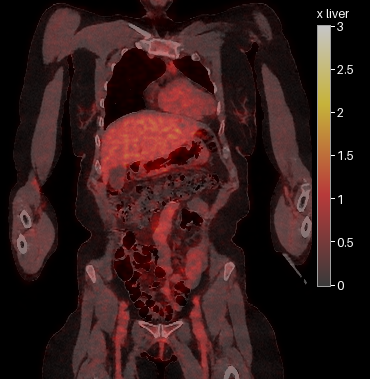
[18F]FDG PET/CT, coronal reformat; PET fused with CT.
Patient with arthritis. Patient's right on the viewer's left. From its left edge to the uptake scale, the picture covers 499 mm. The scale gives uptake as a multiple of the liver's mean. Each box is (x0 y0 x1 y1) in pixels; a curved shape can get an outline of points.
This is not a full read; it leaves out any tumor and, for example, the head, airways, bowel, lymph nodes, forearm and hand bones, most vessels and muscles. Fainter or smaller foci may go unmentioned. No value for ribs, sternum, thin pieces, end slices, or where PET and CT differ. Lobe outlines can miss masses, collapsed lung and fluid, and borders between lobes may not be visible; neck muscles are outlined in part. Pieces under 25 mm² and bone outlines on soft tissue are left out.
The plane lies in the front part of the trunk.
Gallbladder (108 164 125 187): mean uptake 0.4 times the liver's. The liver is at (101 109 202 182), here 1.0 times the whole liver's mean. Right middle lobe (104 78 155 124): mean uptake 0.1 times the liver's. Left upper lobe, (174 56 213 90), mean uptake 0.2 times the liver's. The right upper lobe is at (107 49 165 87), mean uptake 0.2 times the liver's. Stomach (138 136 207 175): mean uptake 0.6 times the liver's. Myocardium at (196 93 215 114). Right ventricle, (157 78 203 118), mean uptake 0.8 times the liver's. The left external iliac or femoral artery is at (193 296 199 317). The right external iliac or femoral artery is at outline 122,300 125,301 126,305 123,309 123,312 121,313 120,328 118,332 117,326 119,324 119,306. Left external iliac or femoral vein, (190 306 199 329), mean uptake 0.7 times the liver's. Right femoral vein: (121 310 128 328). Left iliopsoas, (202 273 223 335), mean uptake 0.2 times the liver's. Right iliopsoas, (96 280 118 332), mean uptake 0.2 times the liver's. Left pubic bone, (161 320 181 337), mean uptake 0.5 times the liver's. The left ilium is at (224 261 234 279), mean uptake 0.5 times the liver's. Right pubic bone, (138 320 159 337), mean uptake 0.5 times the liver's. The right ilium is at (85 264 94 282). Right clavicle at (132 25 148 38). The left femur is at (224 364 238 378), mean uptake 0.1 times the liver's. Right femur at (93 376 96 378). Sternum at (147 38 177 57). Right ribs: (121 48 126 54) and (110 63 114 69) and (104 81 106 89) and (99 99 103 107) and (98 118 102 125) and (94 134 98 145) and (94 160 99 169). Left ribs at (192 54 199 58) and (207 69 209 74) and (214 85 215 92) and (218 103 219 113) and (219 120 223 133) and (224 145 228 150).